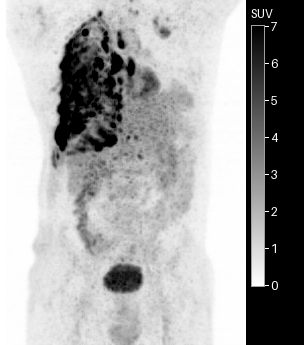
FDG PET of the trunk, maximum intensity projection, seen from the front, shoulders to thighs, in inverted gray scale.
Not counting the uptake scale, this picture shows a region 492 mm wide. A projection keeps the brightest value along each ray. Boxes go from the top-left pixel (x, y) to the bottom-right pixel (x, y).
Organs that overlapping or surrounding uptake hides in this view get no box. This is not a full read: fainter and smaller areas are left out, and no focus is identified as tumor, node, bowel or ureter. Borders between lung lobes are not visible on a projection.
Left kidney (147, 133) to (182, 197): peak SUV 4.0 in this picture. Right kidney (74, 148) to (109, 204): peak SUV 5.2 in this picture. The urinary bladder is at (102, 262) to (143, 296), peak above SUV 7, the top of the scale.
Increased uptake at the levels from the chest down to the abdomen covers (53, 16) to (136, 156) (peak above SUV 7, the top of the scale). A focus of increased uptake lies in the left lung field, in or next to the left upper lobe, at (159, 26) to (170, 38); peak SUV 5.1 in this picture.
Further areas of uptake project over the abdomen or pelvis at (76, 182) to (91, 203) and (52, 152) to (57, 167); brightest of these: peak SUV 4.8 in this picture.